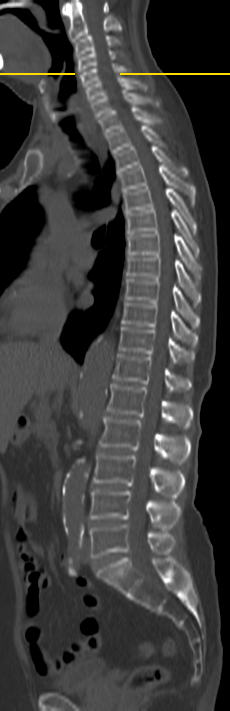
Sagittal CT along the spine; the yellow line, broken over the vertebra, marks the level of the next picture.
The line crosses the C5 vertebral body.
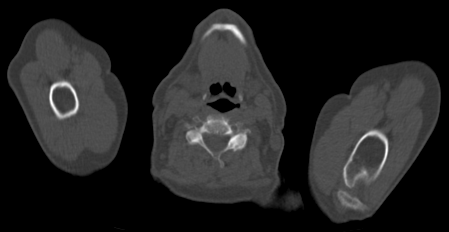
Axial CT, bone window.
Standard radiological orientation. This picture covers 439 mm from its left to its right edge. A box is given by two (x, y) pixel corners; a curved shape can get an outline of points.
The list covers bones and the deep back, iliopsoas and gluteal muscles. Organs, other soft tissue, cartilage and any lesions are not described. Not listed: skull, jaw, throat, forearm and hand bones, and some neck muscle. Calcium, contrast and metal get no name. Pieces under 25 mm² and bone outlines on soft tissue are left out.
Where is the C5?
Outline (209, 115) (212, 118) (220, 118) (221, 117) (225, 118) (226, 120) (228, 120) (228, 123) (231, 124) (230, 128) (233, 131) (233, 133) (231, 134) (208, 133) (207, 131) (203, 131) (200, 134) (200, 136) (202, 137) (203, 142) (205, 143) (205, 145) (214, 154) (217, 154) (218, 152) (222, 151) (228, 145) (229, 140) (234, 135) (231, 138) (234, 141) (240, 141) (243, 139) (243, 135) (242, 134) (237, 134) (240, 133) (239, 131) (237, 131) (238, 128) (235, 125) (235, 123) (237, 121) (239, 121) (240, 123) (240, 127) (239, 128) (240, 129) (248, 129) (250, 131) (250, 133) (248, 131) (245, 134) (247, 135) (247, 139) (245, 140) (245, 145) (242, 148) (238, 148) (237, 150) (234, 150) (233, 148) (229, 148) (228, 150) (223, 151) (219, 155) (219, 159) (223, 163) (222, 167) (220, 167) (220, 163) (202, 145) (200, 145) (197, 142) (189, 143) (188, 140) (186, 139) (186, 134) (188, 133) (188, 131) (193, 131) (194, 130) (193, 127) (191, 128) (186, 127) (186, 123) (190, 124) (191, 126) (194, 126) (195, 128) (200, 128) (203, 125) (203, 123) (202, 122) (195, 122) (194, 117) (197, 117) (200, 120) (203, 121).
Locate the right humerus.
At (49, 79)-(78, 119).
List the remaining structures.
Part of C6: (232, 135)-(242, 140)
Left humerus: (343, 128)-(388, 187)
Left scapula: (338, 191)-(364, 208)